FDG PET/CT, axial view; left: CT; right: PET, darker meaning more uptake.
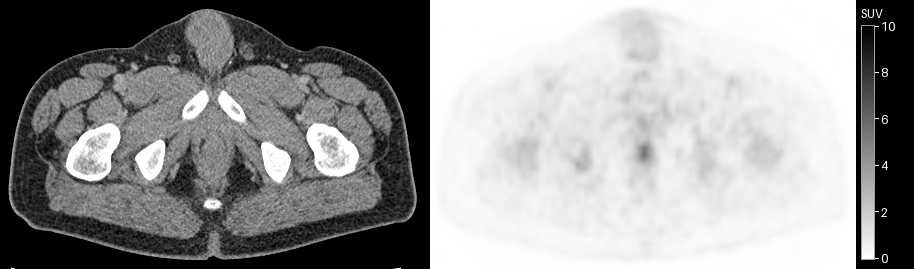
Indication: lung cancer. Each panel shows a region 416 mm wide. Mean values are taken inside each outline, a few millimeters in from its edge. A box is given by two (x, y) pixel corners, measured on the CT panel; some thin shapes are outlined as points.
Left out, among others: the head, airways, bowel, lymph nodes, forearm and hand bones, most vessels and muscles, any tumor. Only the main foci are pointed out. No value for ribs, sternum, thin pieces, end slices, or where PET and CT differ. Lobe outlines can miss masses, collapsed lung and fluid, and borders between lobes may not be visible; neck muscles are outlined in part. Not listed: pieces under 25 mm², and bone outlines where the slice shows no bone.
Pelvic level.
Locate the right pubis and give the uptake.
At (182, 90)-(207, 120); mean SUV 1.5.
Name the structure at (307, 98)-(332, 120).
Left iliopsoas muscle, mean SUV 0.9.
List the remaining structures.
Left femur: (307, 124)-(358, 175); mean SUV 1.7
Right gluteus maximus: (51, 179)-(193, 235); mean SUV 0.6
Right iliopsoas muscle: (88, 93)-(118, 118); mean SUV 1.0
Left ischium: (261, 142)-(290, 181); mean SUV 1.8
Right ischium: (136, 141)-(164, 180); mean SUV 2.2
Coccyx or lowest sacrum: (205, 199)-(220, 209)
Right femur: (66, 123)-(120, 180); mean SUV 1.7
Left pubis: (218, 90)-(246, 126); mean SUV 2.0
Left gluteus maximus: (230, 175)-(377, 234); mean SUV 0.7
Further areas of uptake in the abdomen or pelvis: (210, 145)-(218, 159); SUV up to 5.6 here.